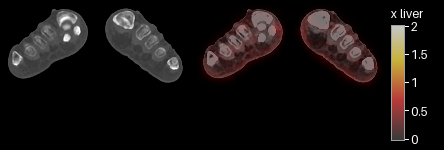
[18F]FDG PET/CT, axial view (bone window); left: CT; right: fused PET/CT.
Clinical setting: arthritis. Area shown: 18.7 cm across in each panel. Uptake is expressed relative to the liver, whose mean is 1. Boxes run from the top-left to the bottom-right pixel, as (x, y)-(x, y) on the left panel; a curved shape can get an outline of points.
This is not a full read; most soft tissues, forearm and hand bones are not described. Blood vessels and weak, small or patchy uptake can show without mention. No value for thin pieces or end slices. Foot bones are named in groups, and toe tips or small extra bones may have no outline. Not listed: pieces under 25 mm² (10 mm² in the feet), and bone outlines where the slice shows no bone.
The slice passes through the ankles or feet.
The left metatarsal and toe bones are at (136, 25)-(166, 58) and (113, 11)-(134, 30) and (168, 59)-(178, 68), mean uptake 0.1 times the liver's. Right metatarsal and toe bones, (58, 11)-(80, 42) and (26, 25)-(54, 56) and (13, 53)-(21, 64), mean uptake 0.1 times the liver's.